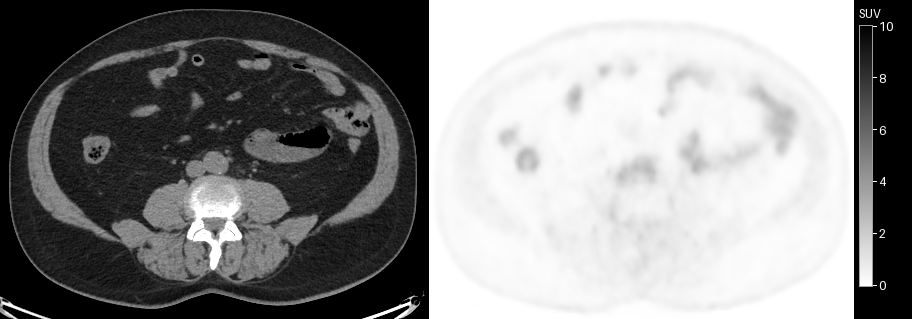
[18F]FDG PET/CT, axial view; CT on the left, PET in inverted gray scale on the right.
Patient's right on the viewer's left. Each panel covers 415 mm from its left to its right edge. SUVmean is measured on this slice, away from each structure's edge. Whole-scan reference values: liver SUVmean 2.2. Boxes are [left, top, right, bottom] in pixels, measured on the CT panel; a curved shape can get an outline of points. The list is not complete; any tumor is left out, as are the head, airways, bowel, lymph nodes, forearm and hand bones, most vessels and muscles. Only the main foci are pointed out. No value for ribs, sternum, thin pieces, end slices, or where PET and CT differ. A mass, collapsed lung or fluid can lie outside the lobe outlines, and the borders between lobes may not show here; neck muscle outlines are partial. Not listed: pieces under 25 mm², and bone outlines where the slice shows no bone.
The slice passes through the abdomen.
Aorta [204, 151, 227, 172]: mean SUV 1.9, similar to the liver. The IVC is at [187, 161, 206, 177], mean SUV 1.7, below the liver. Left paraspinal muscles [224, 233, 283, 279]: mean SUV 0.7. Right paraspinal muscles [141, 238, 206, 279]: mean SUV 0.6. The left psoas muscle is at [244, 181, 284, 221], mean SUV 0.6. Right psoas muscle, [145, 182, 186, 225], mean SUV 0.6. Vertebrae (parts of two levels) at outline 193,198 199,203 233,204 236,207 230,217 202,216 200,220 203,226 189,238 187,234 197,219 and [226, 221, 241, 239] and outline 201,230 208,231 212,240 217,242 223,230 228,230 234,236 219,244 220,254 214,268 210,266 212,246 205,240 194,239 196,233.